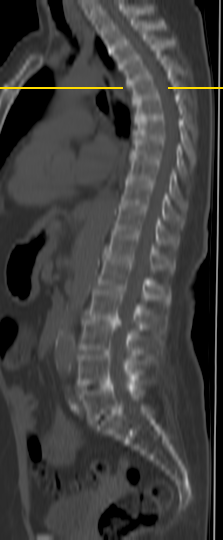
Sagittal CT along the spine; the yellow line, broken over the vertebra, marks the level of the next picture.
The line runs through the body of T5.
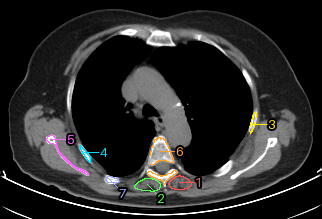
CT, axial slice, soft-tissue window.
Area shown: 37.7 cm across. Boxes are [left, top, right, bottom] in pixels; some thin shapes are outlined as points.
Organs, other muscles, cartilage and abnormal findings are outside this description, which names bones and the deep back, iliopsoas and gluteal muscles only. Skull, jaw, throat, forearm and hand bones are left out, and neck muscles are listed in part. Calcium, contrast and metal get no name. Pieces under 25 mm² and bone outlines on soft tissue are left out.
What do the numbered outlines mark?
1: left deep back muscles
2: right deep back muscles
3: left 4th rib
4: right 4th rib
5: right scapula
6: T5 vertebra
7: right 5th rib
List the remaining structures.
Left 2nd rib: [207, 41, 225, 54]
Left 3rd rib: [243, 71, 251, 87]
Left 5th rib: [215, 161, 231, 176]
Right 3rd rib: [67, 81, 73, 111]
Sternum: [147, 31, 174, 46]
Left scapula: [231, 137, 276, 178]